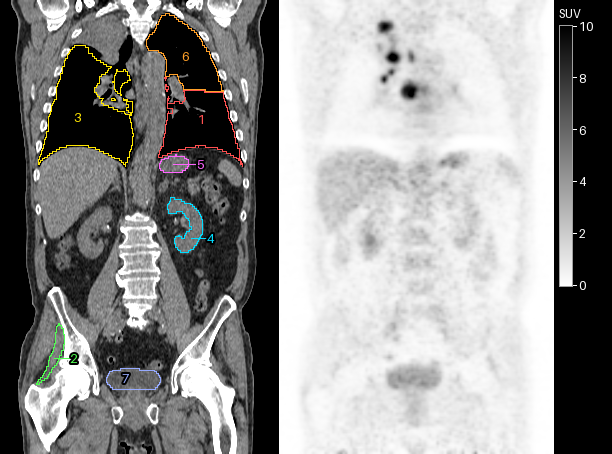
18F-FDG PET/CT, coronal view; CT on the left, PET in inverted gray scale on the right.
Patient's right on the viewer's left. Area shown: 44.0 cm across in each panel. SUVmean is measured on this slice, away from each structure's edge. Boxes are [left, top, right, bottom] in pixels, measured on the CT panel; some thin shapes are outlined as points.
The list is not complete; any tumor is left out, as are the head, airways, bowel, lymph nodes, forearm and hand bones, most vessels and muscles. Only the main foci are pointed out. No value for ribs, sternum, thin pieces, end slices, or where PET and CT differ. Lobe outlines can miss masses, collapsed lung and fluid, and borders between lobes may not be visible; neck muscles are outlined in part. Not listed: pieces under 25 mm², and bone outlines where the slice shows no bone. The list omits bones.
The plane lies in the middle of the trunk.
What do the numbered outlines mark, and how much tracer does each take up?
1: left lower lobe, SUVmean about 0.4, well below the liver
2: right gluteus minimus, SUVmean about 0.8
3: right lower lobe, SUVmean about 0.4, well below the liver
4: left kidney, SUVmean about 1.9, similar to the liver
5: stomach, SUVmean about 3.0; within 1 cm of its outline or inside it: peak SUV 5.2 in this picture
6: left upper lobe, SUVmean about 0.5, well below the liver
7: urinary bladder, peak SUV 4.6 in this picture
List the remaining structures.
Left adrenal gland: [158, 176, 174, 190]
Right adrenal gland: [109, 174, 120, 190]
Right kidney: [76, 204, 111, 258]; SUVmean about 2.2, similar to the liver
Liver: [38, 148, 117, 237]; SUVmean about 2.2
Right upper lobe: [114, 38, 131, 70]
Pancreas: [187, 182, 199, 194]; SUVmean about 1.6, below the liver
Spleen: [218, 159, 240, 185]; SUVmean about 1.7, below the liver
Aorta: [130, 53, 165, 205]; SUVmean about 1.9, similar to the liver
Left iliac vein: outline 154,306 162,313 174,336 174,342 171,344 167,339 163,325 148,314 148,311; SUVmean about 1.8, below the liver
Right iliac vein: [103, 308, 121, 335]; SUVmean about 1.8, below the liver
Pulmonary artery: [169, 81, 182, 97]
Left gluteus medius: [226, 311, 242, 376]; SUVmean about 0.9
Right gluteus medius: [27, 300, 55, 384]; SUVmean about 0.8
Left gluteus minimus: [213, 326, 229, 378]; SUVmean about 0.8
Left iliopsoas: outline 158,235 162,236 169,260 173,265 184,295 188,310 188,325 192,326 200,323 211,306 216,304 214,312 204,329 189,340 188,344 183,348 178,348 175,336 163,312 160,288 161,266 159,262 163,246 158,241; SUVmean about 0.9
Right iliopsoas: outline 116,240 115,249 118,265 114,274 113,305 108,316 99,326 96,335 92,340 87,340 70,320 65,302 67,300 81,315 89,314 89,295; SUVmean about 0.8
On PET there is increased uptake at [119, 375, 124, 382], [128, 377, 136, 382] and [141, 381, 147, 385], in or next to the urinary bladder (brightest of these: peak SUV 4.6 in this picture). Increased uptake in or close to the right kidney lies at [88, 236, 94, 245]; peak SUV 4.6 in this picture.
Increased uptake in the chest, right of the midline, next to the right upper lobe covers [98, 21, 122, 65] (peak over SUV 10, where the scale ends). A focus of increased uptake lies in the chest, near the midline, next to the right lower lobe and the aorta, at [120, 79, 147, 100]; peak over SUV 10, where the scale ends. There is a focus of increased uptake in the right lung field, in or next to the right lower lobe (peak SUV 9.3 in this picture), at [101, 68, 116, 83]. A focus of increased uptake lies in the chest, near the midline, next to the right upper lobe, at [128, 51, 135, 63]; peak SUV 6.4 in this picture. A focus of increased uptake lies in the chest, right of the midline, at [98, 45, 101, 50]; peak SUV 3.7 in this picture.